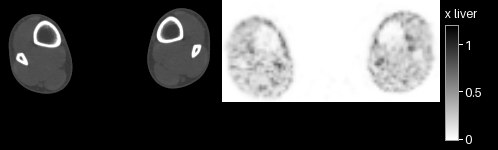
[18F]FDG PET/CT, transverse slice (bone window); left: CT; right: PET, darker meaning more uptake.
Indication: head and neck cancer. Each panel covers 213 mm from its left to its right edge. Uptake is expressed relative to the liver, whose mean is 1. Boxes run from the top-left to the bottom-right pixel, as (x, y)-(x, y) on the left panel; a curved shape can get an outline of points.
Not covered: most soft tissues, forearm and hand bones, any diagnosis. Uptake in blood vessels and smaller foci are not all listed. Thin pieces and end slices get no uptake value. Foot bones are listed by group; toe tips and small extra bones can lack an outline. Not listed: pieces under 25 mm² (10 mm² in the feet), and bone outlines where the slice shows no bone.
The slice passes through the lower legs.
[{"structure": "left fibula", "location": "(191, 44)-(201, 58)"}, {"structure": "right fibula", "location": "(16, 52)-(28, 65)"}, {"structure": "left tibia", "location": "(156, 16)-(183, 44)", "uptake": "about 0.1 x liver"}, {"structure": "right tibia", "location": "(32, 20)-(61, 48)", "uptake": "about 0.1 x liver"}]